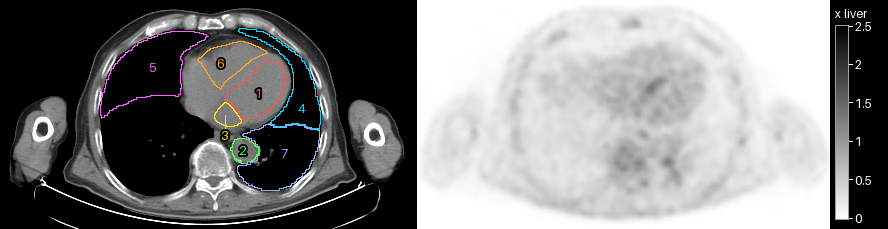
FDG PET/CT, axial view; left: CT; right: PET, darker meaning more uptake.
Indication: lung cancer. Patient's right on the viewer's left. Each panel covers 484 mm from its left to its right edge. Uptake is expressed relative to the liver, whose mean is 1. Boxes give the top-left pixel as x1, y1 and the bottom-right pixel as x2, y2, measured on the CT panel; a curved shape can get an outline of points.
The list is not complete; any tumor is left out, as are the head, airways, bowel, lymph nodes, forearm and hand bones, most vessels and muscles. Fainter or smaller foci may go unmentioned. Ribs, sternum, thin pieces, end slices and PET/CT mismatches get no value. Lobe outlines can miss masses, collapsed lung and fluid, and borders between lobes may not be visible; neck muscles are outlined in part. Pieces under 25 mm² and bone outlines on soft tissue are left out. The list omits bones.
Chest.
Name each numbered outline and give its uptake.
1: left ventricle, mean uptake 0.7 times the liver's
2: aorta, mean uptake 0.7 times the liver's
3: left atrium, mean uptake 0.7 times the liver's
4: left upper lobe, mean uptake 0.2 times the liver's
5: right middle lobe, mean uptake 0.3 times the liver's
6: right ventricle, mean uptake 0.6 times the liver's
7: left lower lobe, mean uptake 0.4 times the liver's
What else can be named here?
Right lower lobe: x1=101 y1=96 x2=213 y2=195; mean uptake 0.3 times the liver's
Myocardium: outline 268,53 280,56 287,63 291,73 290,92 282,108 272,118 261,124 246,125 243,121 263,115 279,100 285,86 282,65 275,59 264,60 242,82 231,87 224,98 221,89 252,60
Right atrium: x1=181 y1=60 x2=219 y2=117; mean uptake 0.7 times the liver's
Inferior vena cava: x1=185 y1=99 x2=192 y2=114
Left deep back muscles: x1=219 y1=192 x2=258 y2=208; mean uptake 0.4 times the liver's
Right deep back muscles: x1=176 y1=193 x2=210 y2=209; mean uptake 0.5 times the liver's